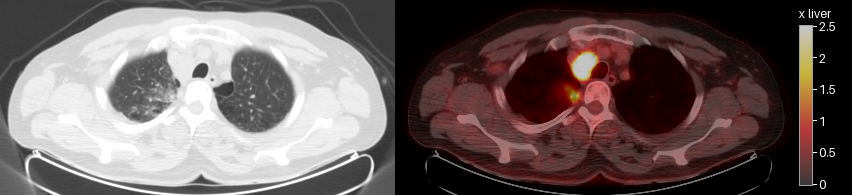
FDG PET/CT, transverse slice (lung window); left: CT; right: fused PET/CT.
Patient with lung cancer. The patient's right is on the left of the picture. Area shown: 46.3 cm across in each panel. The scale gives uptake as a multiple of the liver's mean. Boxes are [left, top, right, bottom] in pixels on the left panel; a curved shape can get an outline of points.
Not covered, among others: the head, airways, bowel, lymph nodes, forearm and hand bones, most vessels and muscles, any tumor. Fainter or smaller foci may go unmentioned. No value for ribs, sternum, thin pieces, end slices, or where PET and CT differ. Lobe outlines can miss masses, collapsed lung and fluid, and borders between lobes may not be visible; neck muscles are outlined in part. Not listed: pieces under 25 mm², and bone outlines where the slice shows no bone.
The slice passes through the chest.
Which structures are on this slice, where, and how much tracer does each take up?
[{"structure": "upper lobe of the left lung", "location": "[213, 47, 294, 133]", "uptake": "about 0.2 x liver"}, {"structure": "upper lobe of the right lung", "location": "[107, 49, 179, 123]", "uptake": "about 0.3 x liver"}, {"structure": "left paraspinal muscles", "location": "[197, 122, 223, 146]", "uptake": "about 0.4 x liver"}, {"structure": "right paraspinal muscles", "location": "[160, 118, 188, 147]", "uptake": "about 0.4 x liver"}, {"structure": "right clavicle", "location": "[177, 41, 184, 46]"}, {"structure": "left scapula", "location": "outline 318,118 332,121 329,126 316,127 305,138 291,146 286,152 287,163 281,164 268,154 255,158 259,151 277,149 302,138"}, {"structure": "right scapula", "location": "outline 69,113 76,115 89,133 115,143 130,143 137,152 129,148 112,148 109,160 102,162 101,149 81,128 76,124 60,121 60,115"}, {"structure": "sternum", "location": "[174, 24, 230, 41]"}, {"structure": "vertebrae (parts of two levels)", "location": "[179, 81, 215, 132] and [164, 116, 175, 124]", "uptake": "about 0.7 x liver"}, {"structure": "right ribs", "location": "[148, 40, 157, 49] and [110, 53, 125, 73] and [97, 88, 105, 107] and outline 173,107 173,110 162,121 141,131 128,132 117,127 120,123 140,125 152,121"}, {"structure": "left ribs", "location": "[271, 47, 286, 65] and [288, 96, 303, 124]"}]
Focal uptake in the chest, near the midline, next to the upper lobe of the right lung, at [172, 52, 198, 80]: peak above the display maximum of 2.5 x liver. There is a focus of increased uptake in the chest, right of the midline (up to 2.3 x liver), at [171, 90, 179, 100].